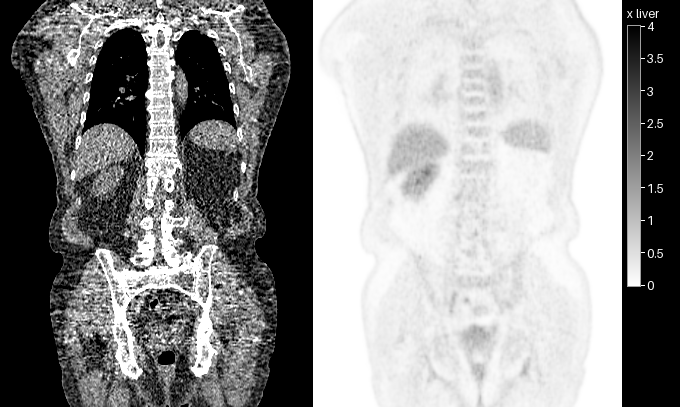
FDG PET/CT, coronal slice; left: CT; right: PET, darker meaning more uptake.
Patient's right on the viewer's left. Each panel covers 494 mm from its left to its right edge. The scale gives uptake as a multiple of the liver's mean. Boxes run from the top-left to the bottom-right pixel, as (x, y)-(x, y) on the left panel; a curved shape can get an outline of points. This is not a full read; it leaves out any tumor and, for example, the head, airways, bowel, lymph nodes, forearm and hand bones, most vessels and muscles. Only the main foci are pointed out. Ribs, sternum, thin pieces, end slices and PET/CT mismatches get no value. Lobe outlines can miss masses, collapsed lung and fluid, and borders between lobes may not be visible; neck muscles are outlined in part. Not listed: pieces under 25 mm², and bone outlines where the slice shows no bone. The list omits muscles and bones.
The plane lies in the back part of the trunk.
| Structure | Location | Uptake |
|---|---|---|
| right kidney | (90, 167)-(122, 198) | about 1.3 x liver |
| liver | (75, 124)-(134, 181) | here 1.0 times the whole liver's mean |
| lower lobe of the left lung | (175, 44)-(235, 138) | about 0.3 x liver |
| lower lobe of the right lung | (81, 59)-(146, 154) | about 0.3 x liver |
| middle lobe of the right lung | (91, 82)-(100, 84) | - |
| upper lobe of the left lung | (178, 32)-(217, 55) | about 0.2 x liver |
| upper lobe of the right lung | (93, 28)-(146, 81) | about 0.3 x liver |
| spleen | (188, 122)-(235, 153) | about 0.8 x liver |
| aorta | (174, 66)-(187, 110) | about 0.9 x liver |